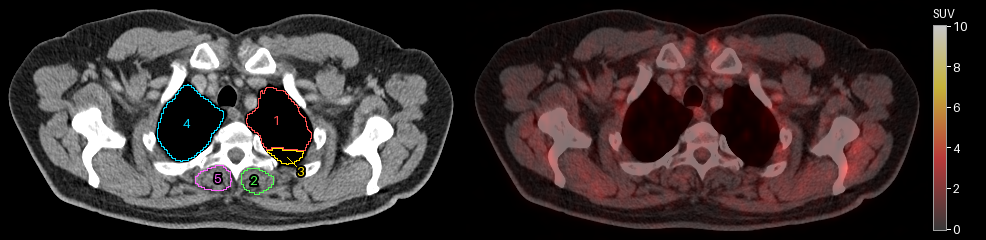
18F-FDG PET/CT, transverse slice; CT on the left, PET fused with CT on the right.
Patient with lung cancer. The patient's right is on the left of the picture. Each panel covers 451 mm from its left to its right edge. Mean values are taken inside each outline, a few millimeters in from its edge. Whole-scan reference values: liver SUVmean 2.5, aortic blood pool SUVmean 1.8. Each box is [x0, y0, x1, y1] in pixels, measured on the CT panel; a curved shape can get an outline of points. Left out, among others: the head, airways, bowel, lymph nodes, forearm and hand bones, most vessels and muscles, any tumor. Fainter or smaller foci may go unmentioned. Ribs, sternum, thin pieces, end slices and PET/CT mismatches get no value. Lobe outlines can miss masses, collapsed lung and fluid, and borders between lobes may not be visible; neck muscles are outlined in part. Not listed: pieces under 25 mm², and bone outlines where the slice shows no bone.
The slice passes through the thoracic inlet.
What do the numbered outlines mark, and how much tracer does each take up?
1: left upper lobe, SUVmean 0.5, well below the liver
2: left deep back muscles, SUVmean 0.7
3: left lower lobe
4: right upper lobe, SUVmean 0.6, well below the liver
5: right deep back muscles, SUVmean 1.1
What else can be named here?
Left clavicle: [246, 48, 277, 73]; SUVmean 1.0
Right clavicle: [189, 44, 218, 68]; SUVmean 1.1
Left scapula: outline 377,116 389,123 392,134 376,149 381,165 378,189 369,194 370,163 363,155 352,156 344,149 362,133 367,122; SUVmean 1.0
Right scapula: [72, 107, 124, 186]; SUVmean 0.9
Vertebrae (parts of two levels): [218, 123, 251, 142] and outline 222,144 251,144 252,154 266,159 271,164 271,171 247,165 235,177 224,163 201,168 204,158 215,155; SUVmean 1.0
Right ribs: outline 174,67 182,68 185,75 173,95 161,103 161,98 174,77 and [144, 133, 154, 150] and outline 210,147 212,149 198,164 180,174 166,174 155,164 166,162 182,164 191,161
Left ribs: [284, 76, 305, 107] and [314, 128, 325, 147] and [254, 137, 266, 154] and [268, 158, 276, 165] and [295, 162, 319, 175]